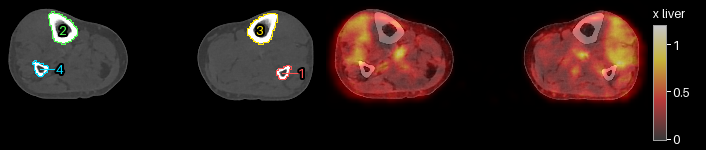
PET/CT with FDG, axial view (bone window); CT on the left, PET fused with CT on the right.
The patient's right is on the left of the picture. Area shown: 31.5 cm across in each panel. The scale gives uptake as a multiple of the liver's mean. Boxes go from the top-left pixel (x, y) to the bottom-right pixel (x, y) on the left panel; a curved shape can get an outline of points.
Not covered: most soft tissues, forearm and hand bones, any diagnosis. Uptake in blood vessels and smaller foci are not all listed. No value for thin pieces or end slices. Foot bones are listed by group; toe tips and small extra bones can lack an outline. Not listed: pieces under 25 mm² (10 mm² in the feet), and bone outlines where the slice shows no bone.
The slice passes through the lower legs.
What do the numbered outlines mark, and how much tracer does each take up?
1: left fibula
2: right tibia, mean uptake 0.2 times the liver's
3: left tibia, mean uptake 0.2 times the liver's
4: right fibula